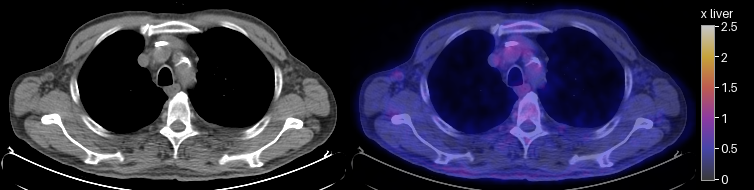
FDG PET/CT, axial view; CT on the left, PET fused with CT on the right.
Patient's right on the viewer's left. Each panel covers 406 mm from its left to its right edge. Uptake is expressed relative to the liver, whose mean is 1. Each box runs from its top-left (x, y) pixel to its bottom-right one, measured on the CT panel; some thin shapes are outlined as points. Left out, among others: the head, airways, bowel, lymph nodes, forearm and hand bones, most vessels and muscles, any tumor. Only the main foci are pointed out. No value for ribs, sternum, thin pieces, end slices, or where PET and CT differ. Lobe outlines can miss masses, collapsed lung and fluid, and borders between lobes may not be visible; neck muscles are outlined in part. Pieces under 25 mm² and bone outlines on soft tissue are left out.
Thoracic level.
Upper lobe of the left lung, (190, 28) to (273, 127), about 0.2 x liver. Upper lobe of the right lung (78, 31) to (167, 132): about 0.2 x liver. Aorta: (178, 64) to (192, 81). The left paraspinal muscles are at (181, 138) to (207, 160), about 0.4 x liver. Right paraspinal muscles (142, 136) to (171, 159): about 0.5 x liver. Left scapula outline (289, 117) (301, 120) (301, 126) (285, 130) (265, 150) (262, 166) (221, 166) (220, 159) (225, 154) (244, 153) (269, 143): about 0.5 x liver. Right scapula, outline (50, 113) (57, 113) (67, 133) (86, 148) (104, 153) (120, 152) (120, 166) (85, 166) (81, 151) (64, 132) (57, 125) (42, 121) (42, 117), about 0.5 x liver. Sternum: (147, 21) to (198, 35). Vertebrae (parts of two levels), (175, 93) to (185, 99) and outline (175, 98) (186, 101) (190, 126) (198, 133) (183, 139) (174, 156) (171, 141) (160, 131) (167, 127) (175, 133) (181, 133) (186, 129) (180, 119) (167, 125) (169, 104), about 0.7 x liver. Right ribs at (95, 29) to (116, 45) and (71, 82) to (78, 102) and (85, 118) to (107, 136). Left ribs: (226, 24) to (247, 35) and (274, 70) to (281, 96) and outline (266, 117) (269, 119) (258, 133) (251, 137) (243, 138) (245, 131) (252, 128).